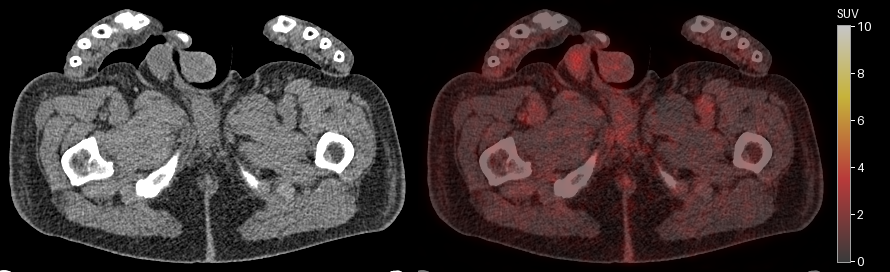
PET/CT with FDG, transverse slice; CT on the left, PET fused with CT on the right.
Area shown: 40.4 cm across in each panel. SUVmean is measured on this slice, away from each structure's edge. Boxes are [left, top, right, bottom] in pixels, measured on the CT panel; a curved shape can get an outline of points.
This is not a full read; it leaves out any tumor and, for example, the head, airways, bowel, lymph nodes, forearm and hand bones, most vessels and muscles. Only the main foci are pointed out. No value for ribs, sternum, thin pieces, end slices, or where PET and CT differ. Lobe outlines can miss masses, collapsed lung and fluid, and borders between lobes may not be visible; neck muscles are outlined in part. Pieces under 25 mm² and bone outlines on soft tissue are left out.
Pelvis.
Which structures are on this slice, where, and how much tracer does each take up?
[{"structure": "left gluteus maximus", "location": "[242, 181, 352, 240]", "uptake": "SUVmean about 0.8"}, {"structure": "right gluteus maximus", "location": "[59, 195, 178, 235]", "uptake": "SUVmean about 0.9"}, {"structure": "left ischium", "location": "[242, 170, 258, 187]"}, {"structure": "right inferior pubic (ischiopubic) ramus and ischium", "location": "[136, 155, 177, 197]", "uptake": "SUVmean about 0.9"}, {"structure": "left femur", "location": "[315, 132, 353, 173]", "uptake": "SUVmean about 1.1"}, {"structure": "right femur", "location": "[61, 137, 112, 185]", "uptake": "SUVmean about 1.0"}]